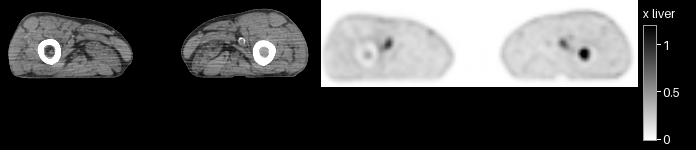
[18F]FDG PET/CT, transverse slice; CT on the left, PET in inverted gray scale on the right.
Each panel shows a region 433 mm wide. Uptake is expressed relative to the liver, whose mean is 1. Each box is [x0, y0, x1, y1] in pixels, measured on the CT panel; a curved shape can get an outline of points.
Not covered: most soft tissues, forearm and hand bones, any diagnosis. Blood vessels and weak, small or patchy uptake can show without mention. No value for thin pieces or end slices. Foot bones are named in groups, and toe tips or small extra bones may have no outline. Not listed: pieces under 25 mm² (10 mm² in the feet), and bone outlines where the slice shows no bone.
Thigh level.
Anatomy and uptake:
Left femur: [253, 40, 275, 65]
Right femur: [38, 39, 60, 64]; mean uptake 0.2 times the liver's
There is a focus of increased uptake in the left femur (peak above 1.2 times the liver's mean, the top of the scale), at [259, 49, 267, 58]. Blood vessels and other physiologic uptake can look like this, as can disease.